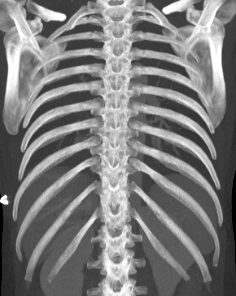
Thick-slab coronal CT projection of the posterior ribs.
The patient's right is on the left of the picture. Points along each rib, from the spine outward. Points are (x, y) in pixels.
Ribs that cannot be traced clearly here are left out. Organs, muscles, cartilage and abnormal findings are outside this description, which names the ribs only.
Right 1st rib: (87, 10)
Right 2nd rib: (88, 20) (47, 40)
Right 3rd rib: (89, 35) (68, 37)
Right 4th rib: (89, 51) (68, 54)
Right 5th rib: (88, 69) (67, 72) (47, 82)
Right 6th rib: (87, 86) (66, 90) (45, 97)
Right 7th rib: (87, 105) (66, 110) (45, 118)
Right 8th rib: (86, 124) (65, 130) (44, 139)
Right 9th rib: (85, 144) (64, 153) (43, 166)
Right 10th rib: (85, 164) (64, 180) (44, 197)
Right 11th rib: (85, 193) (65, 214) (45, 239)
Right 12th rib: (87, 226) (67, 253) (48, 278)
Left 1st rib: (145, 8) (166, 20)
Left 2nd rib: (146, 18)
Left 3rd rib: (147, 36)
Left 4th rib: (147, 53) (168, 57)
Left 5th rib: (146, 70) (167, 74) (187, 82)
Left 6th rib: (145, 89) (166, 93) (187, 101)
Left 7th rib: (145, 108) (166, 113) (186, 122)
Left 8th rib: (144, 128) (165, 135) (185, 144)
Left 9th rib: (143, 149) (164, 158) (185, 169)
Left 10th rib: (143, 167) (164, 184) (186, 198)
Left 11th rib: (144, 196) (165, 219) (187, 242)
Left 12th rib: (145, 228) (167, 255) (187, 277)